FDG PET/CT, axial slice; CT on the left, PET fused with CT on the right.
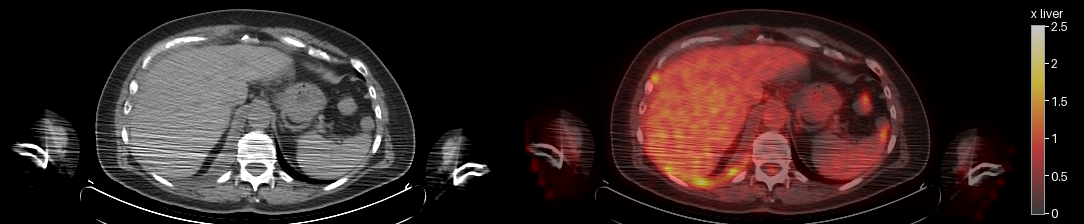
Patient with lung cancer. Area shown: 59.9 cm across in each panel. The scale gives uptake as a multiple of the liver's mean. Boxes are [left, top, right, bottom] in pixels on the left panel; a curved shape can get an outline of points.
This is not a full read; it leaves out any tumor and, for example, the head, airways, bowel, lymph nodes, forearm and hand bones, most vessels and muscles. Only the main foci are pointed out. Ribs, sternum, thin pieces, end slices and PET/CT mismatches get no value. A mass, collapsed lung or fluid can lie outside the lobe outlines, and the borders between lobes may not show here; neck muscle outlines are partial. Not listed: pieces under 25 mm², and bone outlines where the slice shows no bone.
Level of the lung bases and upper abdomen.
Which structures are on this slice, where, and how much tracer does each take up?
Liver, [130, 44, 291, 176], here 1.0 times the whole liver's mean. Lower lobe of the left lung: outline 276,147 284,161 294,171 305,176 307,179 318,181 296,179 289,175 280,165. The spleen is at [296, 131, 370, 179], about 0.6 x liver. The stomach with its contents is at [275, 83, 325, 121], about 0.6 x liver. Aorta, [248, 106, 269, 128], about 0.8 x liver. IVC: [227, 97, 240, 107]. Left paraspinal muscles, [259, 183, 309, 203], about 0.3 x liver. Right paraspinal muscles [202, 183, 249, 199]: about 0.4 x liver. Left humerus: outline 468,163 478,164 480,167 467,166 460,171 462,174 469,172 480,174 467,174 460,181 455,183 454,171. The right humerus is at [40, 153, 47, 165]. Vertebrae (parts of two levels), [239, 132, 270, 145] and [236, 144, 274, 189], about 0.5 x liver. Right ribs: [130, 81, 136, 93] and [124, 102, 130, 113] and [122, 128, 126, 141] and [152, 173, 171, 185] and [217, 173, 229, 182]. The left ribs are at [352, 61, 366, 74] and [369, 87, 375, 97] and [375, 106, 380, 117] and [373, 136, 380, 152] and [281, 173, 292, 181] and [324, 178, 346, 189].